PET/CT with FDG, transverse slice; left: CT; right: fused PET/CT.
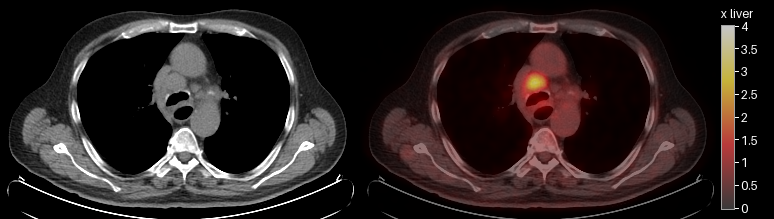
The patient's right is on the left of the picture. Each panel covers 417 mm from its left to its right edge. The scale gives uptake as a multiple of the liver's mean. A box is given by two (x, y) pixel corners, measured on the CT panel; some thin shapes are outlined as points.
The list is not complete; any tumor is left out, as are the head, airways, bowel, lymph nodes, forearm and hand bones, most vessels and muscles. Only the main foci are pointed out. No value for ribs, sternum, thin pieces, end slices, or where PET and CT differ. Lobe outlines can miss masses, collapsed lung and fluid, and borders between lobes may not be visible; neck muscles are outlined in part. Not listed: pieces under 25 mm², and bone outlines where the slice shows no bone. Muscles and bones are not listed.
The slice passes through the chest.
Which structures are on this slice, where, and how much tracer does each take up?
[{"structure": "left lower lobe", "location": "(204, 122)-(271, 172)", "uptake": "mean uptake 0.1 times the liver's"}, {"structure": "right lower lobe", "location": "(108, 124)-(170, 173)", "uptake": "mean uptake 0.2 times the liver's"}, {"structure": "left upper lobe", "location": "(203, 33)-(288, 145)", "uptake": "mean uptake 0.1 times the liver's"}, {"structure": "right upper lobe", "location": "(78, 33)-(182, 159)", "uptake": "mean uptake 0.2 times the liver's"}, {"structure": "aorta", "location": "(171, 44)-(205, 76) and (190, 102)-(220, 136)", "uptake": "mean uptake 0.7 times the liver's"}]
Focal uptake in the chest, near the midline, next to the aorta, at (164, 73)-(187, 95): peak uptake 3.1 times the liver's mean.